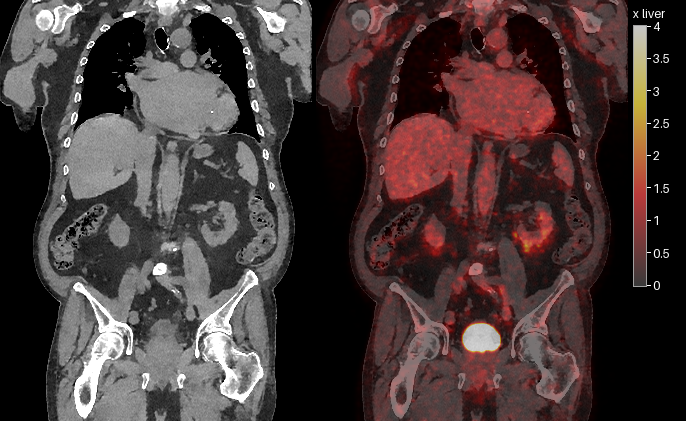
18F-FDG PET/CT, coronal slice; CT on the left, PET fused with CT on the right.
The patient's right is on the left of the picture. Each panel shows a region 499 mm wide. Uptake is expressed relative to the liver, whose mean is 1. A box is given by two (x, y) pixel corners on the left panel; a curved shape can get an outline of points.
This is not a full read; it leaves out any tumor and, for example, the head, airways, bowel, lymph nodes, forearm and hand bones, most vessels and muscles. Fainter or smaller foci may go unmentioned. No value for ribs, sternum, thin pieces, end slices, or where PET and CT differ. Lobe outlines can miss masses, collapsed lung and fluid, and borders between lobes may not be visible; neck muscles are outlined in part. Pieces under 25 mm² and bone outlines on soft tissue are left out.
The plane lies in the middle of the trunk.
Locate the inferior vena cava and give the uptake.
At (135, 125)-(155, 213); mean uptake 0.8 times the liver's.
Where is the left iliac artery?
Outline (172, 276) (184, 277) (185, 284) (187, 285) (187, 293) (189, 294) (189, 298) (192, 302) (191, 304) (188, 303) (188, 297) (185, 294) (183, 286) (181, 284) (171, 283).
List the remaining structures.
Right kidney: (107, 214)-(129, 246)
Stomach: (193, 144)-(212, 156); mean uptake 0.4 times the liver's
Right inferior pubic (ischiopubic) ramus: (141, 374)-(148, 388)
Left femur: (203, 332)-(263, 401); mean uptake 0.2 times the liver's
Right iliopsoas: (89, 269)-(138, 321); mean uptake 0.2 times the liver's
Right gluteus minimus: (77, 295)-(93, 339); mean uptake 0.2 times the liver's
Myocardium: (202, 92)-(237, 131); mean uptake 1.2 times the liver's
Right upper lobe: (83, 16)-(144, 81); mean uptake 0.2 times the liver's
Left kidney: (201, 200)-(237, 245)
Pulmonary artery: (145, 61)-(176, 76) and (180, 50)-(195, 66); mean uptake 0.8 times the liver's
Right middle lobe: (81, 76)-(131, 103); mean uptake 0.2 times the liver's
Left ribs: (196, 5)-(210, 10) and (223, 17)-(231, 23) and (236, 32)-(243, 38) and (243, 46)-(248, 53) and (246, 61)-(251, 68) and (247, 79)-(254, 86) and (251, 100)-(257, 111) and (257, 124)-(262, 135) and (263, 149)-(267, 159) and (270, 182)-(273, 189)
Urinary bladder: (151, 319)-(174, 334); peak over 4 x liver, where the scale ends
Left upper lobe: (190, 12)-(247, 96); mean uptake 0.2 times the liver's
Right gluteus medius: (58, 302)-(79, 350); mean uptake 0.3 times the liver's
Left ventricle: (200, 96)-(225, 126); mean uptake 0.9 times the liver's
Left inferior pubic (ischiopubic) ramus: (176, 374)-(184, 388)
Liver: (68, 114)-(137, 198); mean uptake on this slice 1.1 times the whole liver's mean
Right humerus: (37, 7)-(52, 29); mean uptake 0.1 times the liver's
Left lower lobe: (229, 95)-(259, 140); mean uptake 0.2 times the liver's
Right iliac artery: (138, 280)-(144, 293) and (130, 310)-(137, 314)
Right lower lobe: (75, 99)-(130, 126); mean uptake 0.2 times the liver's
Left ilium and acetabulum: outline (249, 270) (256, 276) (257, 283) (249, 287) (231, 311) (228, 320) (231, 333) (228, 336) (212, 335) (204, 343) (202, 341) (199, 344) (199, 356) (196, 358) (197, 329) (206, 317) (213, 314) (214, 311) (232, 298) (239, 290) (244, 281) (244, 276); mean uptake 0.3 times the liver's
Left iliac vein: (157, 272)-(170, 286) and (185, 305)-(194, 320); mean uptake 0.7 times the liver's
Left atrium: (143, 74)-(213, 131); mean uptake 0.9 times the liver's
Right femur: (74, 332)-(123, 418); mean uptake 0.3 times the liver's
Right common iliac vein: (141, 261)-(152, 275); mean uptake 0.3 times the liver's
Aorta: (161, 154)-(179, 213) and (171, 27)-(191, 45); mean uptake 0.9 times the liver's
Vertebrae (parts of three levels): (143, 0)-(154, 6) and (155, 0)-(177, 14) and (181, 0)-(187, 1) and (154, 264)-(165, 269) and (153, 270)-(165, 274); mean uptake 0.7 times the liver's
Right ilium and acetabulum: outline (77, 282) (115, 321) (128, 325) (132, 334) (130, 354) (127, 354) (127, 346) (125, 344) (122, 346) (116, 336) (103, 334) (99, 331) (96, 314) (89, 300) (84, 294) (73, 288); mean uptake 0.3 times the liver's
Right iliac vein: (129, 315)-(138, 324)
Spleen: (236, 140)-(257, 184); mean uptake 0.7 times the liver's
Left scapula: (257, 6)-(284, 31); mean uptake 0.5 times the liver's
Left gluteus minimus: (232, 296)-(246, 348); mean uptake 0.2 times the liver's
Left gluteus medius: (246, 286)-(263, 346); mean uptake 0.2 times the liver's
Right scapula: (51, 2)-(80, 31); mean uptake 0.7 times the liver's
Left adrenal gland: (194, 169)-(197, 180)
Right ribs: (122, 11)-(134, 16) and (100, 24)-(109, 30) and (86, 41)-(93, 48) and (80, 57)-(86, 64) and (76, 76)-(81, 83) and (74, 92)-(79, 101) and (70, 112)-(76, 124) and (63, 137)-(69, 148) and (63, 165)-(67, 174) and (61, 195)-(64, 201)
Left iliopsoas: outline (186, 240) (194, 242) (203, 257) (208, 276) (208, 295) (211, 299) (218, 292) (234, 285) (239, 277) (243, 275) (241, 285) (231, 298) (224, 301) (217, 309) (214, 309) (212, 313) (206, 316) (200, 316) (197, 306) (193, 303) (188, 293) (188, 285) (185, 279) (185, 255) (183, 254); mean uptake 0.2 times the liver's
Increased uptake in or close to the urinary bladder lies at (146, 324)-(184, 351); peak over 4 x liver, where the scale ends. Increased uptake in or close to the left kidney lies at (208, 244)-(212, 251); peak uptake 2.6 times the liver's mean. The bladder's uptake reaches beyond its CT outline.